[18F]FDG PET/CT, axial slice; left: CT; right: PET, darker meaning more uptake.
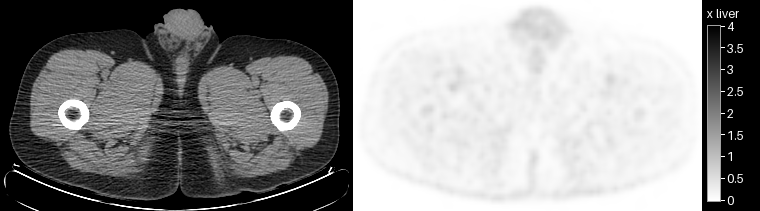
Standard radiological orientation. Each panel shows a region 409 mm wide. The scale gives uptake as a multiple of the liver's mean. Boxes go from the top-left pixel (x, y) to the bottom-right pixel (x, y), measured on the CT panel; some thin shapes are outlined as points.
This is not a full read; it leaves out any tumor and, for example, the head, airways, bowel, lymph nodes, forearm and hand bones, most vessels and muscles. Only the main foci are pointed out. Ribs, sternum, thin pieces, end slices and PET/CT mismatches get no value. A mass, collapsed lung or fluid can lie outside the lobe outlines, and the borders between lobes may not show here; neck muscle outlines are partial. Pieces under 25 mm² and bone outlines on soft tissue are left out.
Upper thighs.
The left gluteus maximus is at (236, 141) to (289, 176), mean uptake 0.2 times the liver's. Right gluteus maximus (66, 140) to (135, 175): mean uptake 0.2 times the liver's. The left femur is at (270, 101) to (300, 130), mean uptake 0.3 times the liver's. Right femur, (58, 99) to (89, 129), mean uptake 0.3 times the liver's.